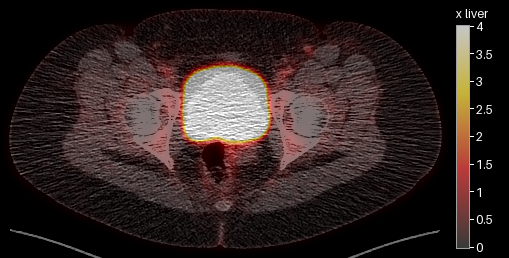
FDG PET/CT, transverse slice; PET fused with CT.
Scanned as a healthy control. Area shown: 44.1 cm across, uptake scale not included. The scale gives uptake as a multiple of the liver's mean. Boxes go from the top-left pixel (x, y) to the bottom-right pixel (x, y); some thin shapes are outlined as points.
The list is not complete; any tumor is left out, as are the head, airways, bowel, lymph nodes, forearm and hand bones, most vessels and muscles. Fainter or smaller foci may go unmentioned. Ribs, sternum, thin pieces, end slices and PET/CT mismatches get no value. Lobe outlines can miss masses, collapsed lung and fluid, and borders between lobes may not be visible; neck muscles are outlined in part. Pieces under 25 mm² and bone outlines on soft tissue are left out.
Pelvic level.
Bladder, (188, 73) to (259, 123), peak above the display maximum of 4 x liver. The left external iliac or femoral artery is at (284, 66) to (292, 74). The right external iliac or femoral artery is at (158, 64) to (166, 71). Left external iliac or femoral vein: (273, 70) to (285, 85). Right external iliac or femoral vein at (166, 67) to (177, 82). Left gluteus maximus, outline (369, 133) (377, 136) (382, 151) (376, 162) (359, 174) (283, 208) (272, 211) (253, 211) (250, 208) (250, 196) (267, 184) (290, 173) (336, 161) (351, 152), about 0.2 x liver. The right gluteus maximus is at outline (81, 123) (92, 145) (107, 158) (177, 181) (199, 196) (199, 208) (192, 211) (170, 208) (101, 179) (73, 163) (69, 143), about 0.2 x liver. The left gluteus medius is at (340, 96) to (368, 149), about 0.2 x liver. Right gluteus medius, (76, 79) to (111, 146), about 0.3 x liver. Left gluteus minimus: (329, 90) to (346, 143). Right gluteus minimus: (107, 106) to (125, 143). Left iliopsoas muscle, (289, 61) to (326, 91), about 0.2 x liver. Right iliopsoas muscle (129, 58) to (160, 86): about 0.2 x liver. Left pelvic bone around the acetabulum outline (280, 90) (296, 93) (291, 108) (289, 105) (283, 112) (283, 123) (292, 132) (292, 127) (297, 132) (316, 133) (319, 138) (316, 145) (283, 168) (280, 166) (283, 141) (272, 115) (270, 97): about 0.6 x liver. Right pelvic bone around the acetabulum (133, 89) to (180, 166): about 0.6 x liver. The coccyx or lowest sacrum is at (217, 201) to (229, 209). Left femur (289, 95) to (329, 136): about 0.2 x liver. Right femur, (123, 93) to (161, 134), about 0.2 x liver.
Increased uptake in or close to the bladder lies at (182, 65) to (269, 143); peak above the display maximum of 4 x liver. The bladder's area of uptake on PET is larger than its outline on the CT.